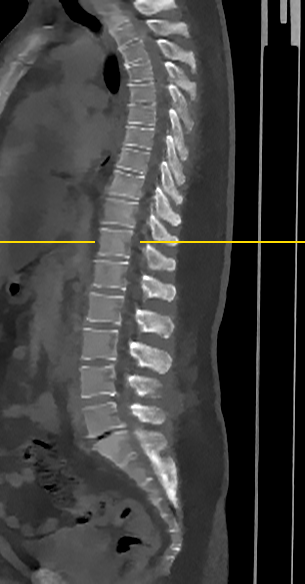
Sagittal CT along the spine; the yellow line, broken over the vertebra, marks the level of the next picture.
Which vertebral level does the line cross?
The slice is at T12.
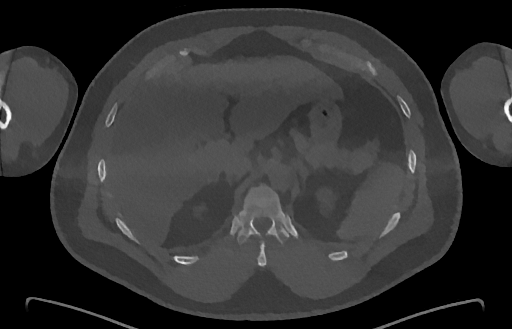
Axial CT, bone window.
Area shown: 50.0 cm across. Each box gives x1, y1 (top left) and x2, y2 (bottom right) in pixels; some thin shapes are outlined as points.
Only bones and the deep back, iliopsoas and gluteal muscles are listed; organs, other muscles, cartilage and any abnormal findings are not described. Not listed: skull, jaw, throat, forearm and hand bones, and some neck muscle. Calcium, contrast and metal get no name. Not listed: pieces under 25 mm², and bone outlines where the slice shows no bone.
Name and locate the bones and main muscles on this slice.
[{"structure": "part of T11", "location": "x1=258 y1=248 x2=266 y2=265"}, {"structure": "T12", "location": "x1=236 y1=185 x2=289 y2=244"}, {"structure": "left rib 7", "location": "x1=369 y1=66 x2=376 y2=74"}, {"structure": "left rib 8", "location": "x1=398 y1=97 x2=410 y2=119"}, {"structure": "left rib 9", "location": "x1=409 y1=151 x2=416 y2=174"}, {"structure": "left rib 10", "location": "x1=378 y1=214 x2=399 y2=237"}, {"structure": "left rib 11", "location": "x1=328 y1=251 x2=345 y2=260"}, {"structure": "left rib 12", "location": "x1=283 y1=216 x2=298 y2=237"}, {"structure": "right rib 8", "location": "x1=106 y1=104 x2=116 y2=126"}, {"structure": "right rib 9", "location": "x1=98 y1=160 x2=105 y2=182"}, {"structure": "right rib 10", "location": "x1=117 y1=218 x2=140 y2=243"}, {"structure": "right rib 11", "location": "x1=175 y1=257 x2=199 y2=263"}, {"structure": "right rib 12", "location": "x1=230 y1=216 x2=240 y2=234"}, {"structure": "left humerus", "location": "x1=505 y1=97 x2=511 y2=121"}, {"structure": "right humerus", "location": "x1=0 y1=97 x2=11 y2=129"}, {"structure": "left paraspinal muscles", "location": "x1=268 y1=241 x2=356 y2=293"}, {"structure": "right paraspinal muscles", "location": "x1=166 y1=241 x2=256 y2=297"}]